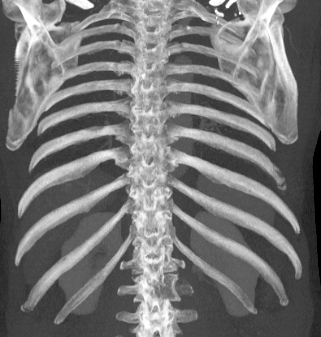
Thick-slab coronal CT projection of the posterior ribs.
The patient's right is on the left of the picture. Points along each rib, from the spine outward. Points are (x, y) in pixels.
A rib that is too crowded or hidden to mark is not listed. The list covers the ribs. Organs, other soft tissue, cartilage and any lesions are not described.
Right rib 1: (103, 9)
Left rib 1: (181, 5) (202, 8)
Left rib 2: (181, 15) (222, 20)
Right rib 3: (123, 29) (102, 29)
Left rib 3: (181, 31) (202, 31)
Right rib 4: (122, 47) (101, 45) (81, 50)
Left rib 4: (181, 47) (201, 49)
Right rib 5: (120, 68) (100, 66) (79, 70)
Left rib 5: (178, 70) (199, 69) (219, 74)
Right rib 6: (119, 85) (98, 85) (77, 89)
Left rib 6: (177, 86) (198, 88) (218, 94)
Right rib 7: (118, 106) (98, 107) (77, 111)
Left rib 7: (177, 109) (197, 110) (218, 116)
Right rib 8: (118, 130) (98, 131) (77, 137)
Left rib 8: (177, 132) (198, 134) (219, 141)
Right rib 9: (119, 156) (98, 157) (77, 168)
Left rib 9: (177, 158) (198, 164) (219, 175)
Right rib 10: (119, 182) (99, 193) (79, 205)
Left rib 10: (178, 185) (199, 197) (221, 209)
Right rib 11: (122, 212) (102, 232) (82, 250)
Left rib 11: (180, 213) (202, 229) (224, 242)
Right rib 12: (124, 247) (105, 271) (86, 290)
Left rib 12: (182, 248) (205, 267) (227, 282)